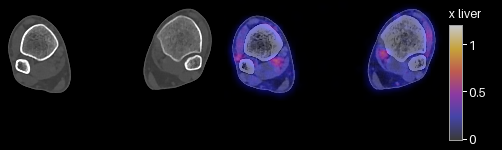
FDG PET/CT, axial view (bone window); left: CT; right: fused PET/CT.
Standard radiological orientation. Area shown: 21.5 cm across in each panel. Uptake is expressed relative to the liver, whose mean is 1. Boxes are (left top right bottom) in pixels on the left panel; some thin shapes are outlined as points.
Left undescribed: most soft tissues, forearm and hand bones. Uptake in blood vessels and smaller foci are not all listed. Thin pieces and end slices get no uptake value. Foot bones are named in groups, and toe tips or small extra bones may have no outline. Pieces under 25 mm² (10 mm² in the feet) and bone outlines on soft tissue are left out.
Lower legs.
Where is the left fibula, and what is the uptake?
At (184 54 203 70); about 0.1 x liver.
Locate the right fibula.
At (15 57 31 73).
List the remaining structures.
Left tibia: (158 14 203 61); about 0.1 x liver
Right tibia: (19 23 58 61); about 0.1 x liver